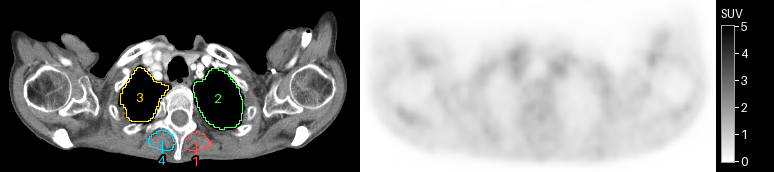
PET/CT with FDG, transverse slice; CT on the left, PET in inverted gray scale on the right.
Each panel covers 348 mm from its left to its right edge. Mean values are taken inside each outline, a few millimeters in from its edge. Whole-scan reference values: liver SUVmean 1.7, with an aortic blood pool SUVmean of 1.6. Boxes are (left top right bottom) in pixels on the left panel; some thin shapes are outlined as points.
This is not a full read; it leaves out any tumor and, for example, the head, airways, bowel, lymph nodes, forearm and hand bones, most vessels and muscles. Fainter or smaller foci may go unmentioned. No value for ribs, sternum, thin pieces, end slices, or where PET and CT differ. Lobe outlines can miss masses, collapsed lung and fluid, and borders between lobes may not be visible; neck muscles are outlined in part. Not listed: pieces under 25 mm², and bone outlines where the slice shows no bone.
Lower neck and top of the chest.
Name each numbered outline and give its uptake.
1: left deep back muscles, SUVmean about 0.9
2: left upper lobe, SUVmean about 0.5, well below the liver
3: right upper lobe, SUVmean about 0.6, well below the liver
4: right deep back muscles, SUVmean about 0.9
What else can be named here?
Left thyroid lobe: (185 55 196 63)
Right thyroid lobe: (163 54 172 66)
Left clavicle: (206 45 238 69); SUVmean about 0.5
Right clavicle: outline 146,42 153,47 137,55 121,67 117,67 117,63 128,50
Left humerus: (289 64 335 108); SUVmean about 0.4
Right humerus: (24 65 71 111); SUVmean about 0.5
Left scapula: (263 87 304 116) and (292 126 309 145); SUVmean about 0.7
Right scapula: (58 81 98 115) and (52 129 71 147); SUVmean about 0.7
Vertebrae (parts of two levels): (166 87 192 98) and outline 182,94 192,94 190,120 196,126 185,134 179,158 176,158 177,142 173,133 162,126 149,132 148,127 165,119 169,99
Right ribs: (116 74 128 90) and (158 103 163 113) and (109 105 118 118) and (125 124 141 133)
Left ribs: (229 73 247 89) and (248 107 255 118) and (237 125 250 135)